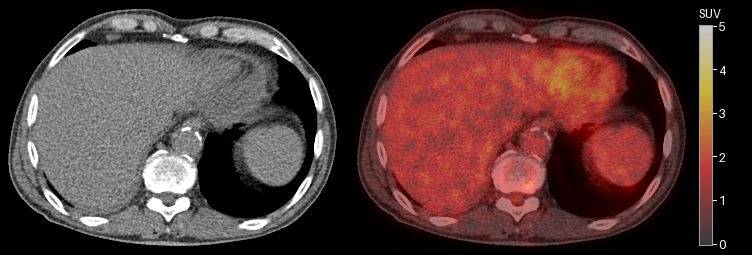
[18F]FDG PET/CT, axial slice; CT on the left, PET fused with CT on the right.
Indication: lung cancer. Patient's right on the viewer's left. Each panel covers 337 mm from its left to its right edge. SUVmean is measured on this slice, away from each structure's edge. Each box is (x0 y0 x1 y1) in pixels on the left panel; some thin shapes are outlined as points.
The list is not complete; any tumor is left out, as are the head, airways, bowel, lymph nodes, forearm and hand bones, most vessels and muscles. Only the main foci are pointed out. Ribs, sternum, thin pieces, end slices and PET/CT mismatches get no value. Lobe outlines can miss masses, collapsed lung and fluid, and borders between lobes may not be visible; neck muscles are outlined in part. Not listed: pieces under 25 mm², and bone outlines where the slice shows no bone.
Level of the lung bases and upper abdomen.
Anatomy and uptake:
- Liver: (36 44 213 207); SUVmean 1.6
- Left lower lobe: outline 300,82 306,82 312,96 315,136 309,169 293,195 276,209 255,216 231,215 211,206 200,189 199,176 199,162 208,134 222,136 230,131 230,141 223,141 227,147 229,172 238,185 243,187 249,181 262,188 286,187 302,172 310,147 307,125 293,104 277,96 280,87; SUVmean 0.4, well below the liver
- Right middle lobe: (71 40 92 50)
- Left upper lobe: (279 57 306 86)
- Spleen: (242 125 302 184); SUVmean 1.6, similar to the liver
- Aorta: (171 127 202 155); SUVmean 1.4, similar to the liver
- Inferior vena cava: (146 111 170 135); SUVmean 1.6, similar to the liver
- Left deep back muscles: (173 213 229 235); SUVmean 0.6
- Right deep back muscles: (116 211 162 233); SUVmean 0.6
- Sternum: (175 35 180 40)
- Vertebrae (parts of two levels): (145 167 193 192) and (176 196 187 203) and (150 197 161 203) and (148 202 189 221)
- Right ribs: (51 34 81 64) and (28 94 36 123) and (28 142 36 166) and (43 188 65 213) and (80 217 106 224)
- Left ribs: (271 41 290 59) and (310 79 321 109) and (314 130 321 155) and (290 176 312 206) and (240 219 269 229)